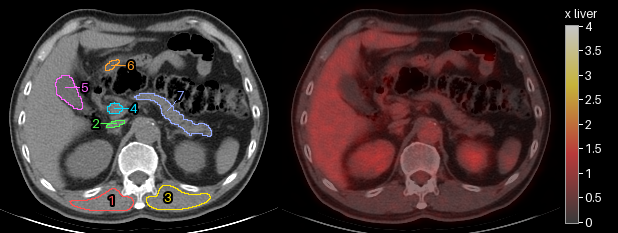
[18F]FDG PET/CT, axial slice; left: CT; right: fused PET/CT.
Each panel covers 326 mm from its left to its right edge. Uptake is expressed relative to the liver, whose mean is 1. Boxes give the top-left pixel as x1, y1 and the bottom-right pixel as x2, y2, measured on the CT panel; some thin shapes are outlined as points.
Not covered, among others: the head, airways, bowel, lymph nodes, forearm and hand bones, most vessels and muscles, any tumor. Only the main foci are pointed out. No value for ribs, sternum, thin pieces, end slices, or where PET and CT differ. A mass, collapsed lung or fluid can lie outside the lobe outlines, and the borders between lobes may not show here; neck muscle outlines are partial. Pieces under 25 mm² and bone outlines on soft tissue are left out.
Abdomen.
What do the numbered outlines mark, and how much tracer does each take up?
1: right deep back muscles, mean uptake 0.4 times the liver's
2: inferior vena cava
3: left deep back muscles, mean uptake 0.3 times the liver's
4: portal and splenic vein
5: gallbladder, mean uptake 0.4 times the liver's
6: stomach
7: pancreas, mean uptake 0.5 times the liver's
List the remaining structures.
Left adrenal gland: x1=166 y1=129 x2=173 y2=138
Right adrenal gland: x1=107 y1=128 x2=119 y2=133
Left kidney: x1=175 y1=142 x2=204 y2=172; mean uptake 1.1 times the liver's
Right kidney: x1=66 y1=139 x2=112 y2=177; mean uptake 1.1 times the liver's
Liver: outline 84,30 132,36 133,40 127,44 99,49 86,49 79,42 71,73 61,74 55,79 55,94 75,115 88,121 87,128 60,152 59,172 64,184 57,187 34,165 25,140 28,97 34,78 60,39; here 1.0 times the whole liver's mean
Spleen: x1=215 y1=138 x2=238 y2=173; mean uptake 0.6 times the liver's
Aorta: x1=134 y1=120 x2=159 y2=142; mean uptake 0.9 times the liver's
Vertebrae (parts of two levels): x1=119 y1=142 x2=157 y2=195 and x1=128 y1=184 x2=149 y2=208
Right ribs: x1=24 y1=82 x2=30 y2=94 and x1=19 y1=111 x2=23 y2=124 and x1=22 y1=145 x2=28 y2=161 and x1=41 y1=179 x2=53 y2=190 and x1=84 y1=187 x2=101 y2=196
Left ribs: x1=245 y1=78 x2=251 y2=91 and x1=253 y1=106 x2=259 y2=117 and x1=249 y1=141 x2=255 y2=155 and x1=224 y1=174 x2=236 y2=184 and x1=181 y1=185 x2=198 y2=191